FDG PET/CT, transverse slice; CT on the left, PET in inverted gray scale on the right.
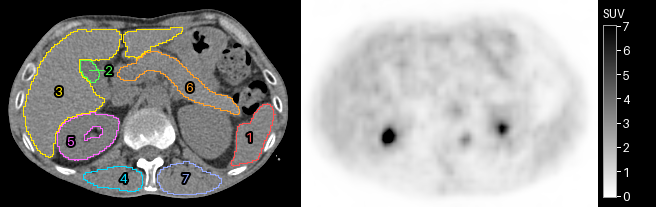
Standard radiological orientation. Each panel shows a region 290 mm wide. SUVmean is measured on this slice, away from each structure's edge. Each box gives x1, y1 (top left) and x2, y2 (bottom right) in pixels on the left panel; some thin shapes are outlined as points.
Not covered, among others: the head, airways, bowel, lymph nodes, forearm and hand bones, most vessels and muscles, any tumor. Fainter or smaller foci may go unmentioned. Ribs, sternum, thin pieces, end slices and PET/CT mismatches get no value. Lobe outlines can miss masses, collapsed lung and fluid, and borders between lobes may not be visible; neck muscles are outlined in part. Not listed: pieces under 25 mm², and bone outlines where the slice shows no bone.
Abdomen.
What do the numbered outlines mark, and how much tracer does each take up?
1: spleen, mean SUV 1.4, below the liver
2: gallbladder, mean SUV 1.0, below the liver
3: liver, mean SUV 1.7
4: right paraspinal muscles, mean SUV 0.6
5: right kidney, mean SUV 1.9, similar to the liver
6: pancreas, mean SUV 1.1, below the liver
7: left paraspinal muscles, mean SUV 0.6
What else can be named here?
Left adrenal: x1=173 y1=91 x2=182 y2=100
Left kidney: x1=179 y1=104 x2=232 y2=157; mean SUV 1.9, similar to the liver
Stomach with its contents: x1=170 y1=27 x2=226 y2=90; mean SUV 1.7, similar to the liver
Aorta: x1=147 y1=84 x2=166 y2=105; mean SUV 1.3, below the liver
IVC: x1=111 y1=84 x2=136 y2=105; mean SUV 1.1, below the liver
Vertebra: x1=125 y1=128 x2=174 y2=148 and x1=137 y1=159 x2=162 y2=190
Right ribs: x1=23 y1=66 x2=35 y2=79 and x1=16 y1=91 x2=22 y2=108 and x1=23 y1=134 x2=33 y2=150 and x1=56 y1=166 x2=73 y2=173
Left ribs: x1=264 y1=69 x2=275 y2=83 and x1=273 y1=97 x2=281 y2=111 and x1=265 y1=134 x2=273 y2=150 and x1=230 y1=166 x2=244 y2=174
Increased uptake in or close to the left kidney lies at x1=196 y1=122 x2=206 y2=134; peak above the display maximum of SUV 7. Increased uptake in or close to the right kidney lies at x1=80 y1=127 x2=95 y2=145; peak above the display maximum of SUV 7.